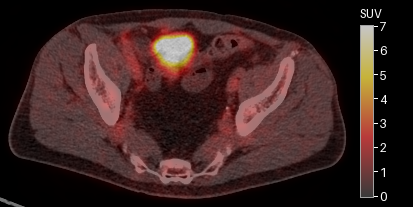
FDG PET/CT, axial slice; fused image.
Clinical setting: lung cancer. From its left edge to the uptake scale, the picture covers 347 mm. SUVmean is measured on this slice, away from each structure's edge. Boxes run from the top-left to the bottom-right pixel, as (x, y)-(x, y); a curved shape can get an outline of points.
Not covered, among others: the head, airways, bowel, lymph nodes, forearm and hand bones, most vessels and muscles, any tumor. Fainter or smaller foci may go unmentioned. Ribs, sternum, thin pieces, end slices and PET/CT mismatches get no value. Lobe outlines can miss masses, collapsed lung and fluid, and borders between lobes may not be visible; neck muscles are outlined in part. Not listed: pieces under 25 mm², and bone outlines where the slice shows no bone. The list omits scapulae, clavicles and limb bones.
Pelvic level.
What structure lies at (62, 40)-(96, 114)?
Right gluteus minimus, mean SUV 0.7.
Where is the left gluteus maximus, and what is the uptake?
At (219, 137)-(323, 180); mean SUV 0.6.
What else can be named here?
Right gluteus maximus: outline (36, 104) (121, 153) (132, 164) (135, 174) (127, 176) (104, 163) (43, 142) (33, 123); mean SUV 0.5
Right gluteus medius: outline (51, 46) (59, 47) (58, 71) (62, 86) (84, 114) (101, 127) (101, 132) (81, 120) (50, 114) (34, 100) (37, 67) (43, 52); mean SUV 0.7
Left gluteus minimus: outline (299, 60) (309, 63) (303, 94) (289, 111) (267, 122) (268, 113) (287, 97) (294, 67); mean SUV 0.7
Right pelvic bone: (85, 43)-(121, 124); mean SUV 1.2
Left iliac vein: (227, 75)-(236, 92)
Right iliopsoas muscle: (83, 29)-(129, 85); mean SUV 0.9
Right iliac vein: (131, 60)-(141, 79)
Left pelvic bone: outline (287, 57) (293, 59) (294, 70) (282, 102) (243, 136) (238, 133) (235, 122) (241, 103) (271, 85); mean SUV 1.2
Right iliac artery: (122, 44)-(135, 60)
Left gluteus medius: (253, 63)-(329, 143); mean SUV 0.6
Left iliopsoas muscle: (236, 46)-(290, 97); mean SUV 0.9
Sacrum: outline (218, 152) (222, 155) (222, 163) (216, 173) (200, 174) (187, 183) (180, 180) (163, 182) (156, 174) (135, 170) (131, 162) (134, 155) (149, 171) (156, 171) (161, 161) (174, 158) (187, 161) (191, 170) (200, 174) (214, 162); mean SUV 1.1
Further areas of uptake in the abdomen or pelvis: (154, 35)-(193, 66); peak above the display maximum of SUV 7.